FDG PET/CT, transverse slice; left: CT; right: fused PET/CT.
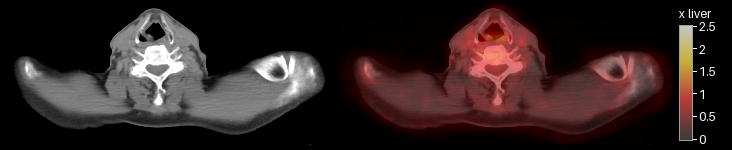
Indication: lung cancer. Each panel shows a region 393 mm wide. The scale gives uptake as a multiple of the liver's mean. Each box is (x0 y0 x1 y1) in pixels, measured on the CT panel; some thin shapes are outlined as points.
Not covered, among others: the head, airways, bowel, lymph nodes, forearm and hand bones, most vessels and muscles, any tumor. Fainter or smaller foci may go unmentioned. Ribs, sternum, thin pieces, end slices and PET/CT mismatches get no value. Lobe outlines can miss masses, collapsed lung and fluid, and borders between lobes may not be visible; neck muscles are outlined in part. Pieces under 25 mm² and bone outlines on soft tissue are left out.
The slice passes through the lower neck.
[{"structure": "left paraspinal muscles (part)", "location": "(167 81 180 101)"}, {"structure": "right paraspinal muscles (part)", "location": "(129 83 146 101)", "uptake": "about 0.4 x liver"}, {"structure": "left clavicle", "location": "(259 58 288 79)"}, {"structure": "left scapula", "location": "(288 59 298 90)"}, {"structure": "cervical vertebrae (parts of two levels)", "location": "(132 46 182 91) and (154 95 161 104)"}]